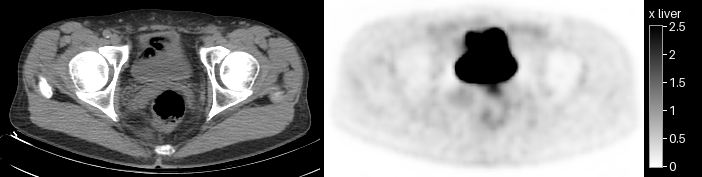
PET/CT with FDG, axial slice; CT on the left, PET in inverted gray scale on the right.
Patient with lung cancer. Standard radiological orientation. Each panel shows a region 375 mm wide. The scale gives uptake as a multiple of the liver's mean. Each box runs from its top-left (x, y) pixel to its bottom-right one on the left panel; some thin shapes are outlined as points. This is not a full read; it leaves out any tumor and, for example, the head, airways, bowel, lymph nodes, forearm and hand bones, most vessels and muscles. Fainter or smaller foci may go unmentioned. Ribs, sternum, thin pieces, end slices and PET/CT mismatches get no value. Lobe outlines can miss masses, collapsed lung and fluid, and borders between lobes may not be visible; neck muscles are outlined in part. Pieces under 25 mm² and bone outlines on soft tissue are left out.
The slice passes through the pelvis.
Anatomy and uptake:
- Urinary bladder: (132, 48) to (189, 81); peak over 2.5 x liver, where the scale ends
- Left external iliac or femoral artery: (213, 32) to (220, 39)
- Right external iliac or femoral artery: (103, 30) to (110, 37)
- Left external iliac or femoral vein: (204, 36) to (214, 46)
- Right external iliac or femoral vein: (110, 35) to (119, 44)
- Left gluteus maximus: (181, 99) to (292, 155); mean uptake 0.3 times the liver's
- Right gluteus maximus: outline (33, 96) (82, 110) (133, 141) (142, 149) (142, 154) (134, 156) (39, 124) (31, 114) (30, 100); mean uptake 0.3 times the liver's
- Left gluteus medius: (275, 52) to (297, 100)
- Right gluteus medius: (24, 45) to (42, 91); mean uptake 0.3 times the liver's
- Left gluteus minimus: (260, 48) to (280, 92)
- Right gluteus minimus: (43, 62) to (53, 83)
- Left iliopsoas: (223, 29) to (254, 48); mean uptake 0.4 times the liver's
- Right iliopsoas: (70, 26) to (101, 46); mean uptake 0.4 times the liver's
- Left hip bone around the acetabulum: (201, 46) to (251, 118); mean uptake 0.3 times the liver's
- Right hip bone around the acetabulum: (77, 46) to (127, 120); mean uptake 0.4 times the liver's
- Coccyx or lowest sacrum: (156, 146) to (173, 153)
- Left femur: (220, 51) to (258, 90); mean uptake 0.1 times the liver's
- Right femur: (69, 51) to (108, 91) and (40, 81) to (50, 96); mean uptake 0.2 times the liver's
On PET there is increased uptake at (131, 28) to (192, 90), in or next to the urinary bladder (peak over 2.5 x liver, where the scale ends).